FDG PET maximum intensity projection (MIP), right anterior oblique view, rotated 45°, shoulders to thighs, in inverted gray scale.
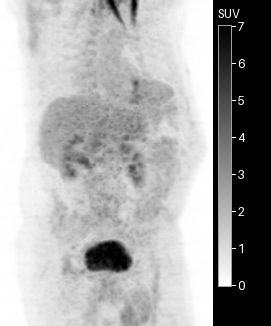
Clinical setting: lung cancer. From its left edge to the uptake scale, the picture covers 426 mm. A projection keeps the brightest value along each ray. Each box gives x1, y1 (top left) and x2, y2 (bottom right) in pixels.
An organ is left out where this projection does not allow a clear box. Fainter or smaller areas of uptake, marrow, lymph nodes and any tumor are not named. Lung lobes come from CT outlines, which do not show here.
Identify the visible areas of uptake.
[{"structure": "heart", "location": "x1=94 y1=71 x2=176 y2=111", "uptake": "peak SUV 4.7 in this picture"}, {"structure": "liver", "location": "x1=38 y1=92 x2=159 y2=173", "uptake": "projected value about SUV 2.6"}, {"structure": "right kidney", "location": "x1=54 y1=130 x2=92 y2=180", "uptake": "peak SUV 4.9 in this picture"}, {"structure": "left kidney", "location": "x1=113 y1=139 x2=149 y2=188", "uptake": "peak SUV 5.1 in this picture"}, {"structure": "urinary bladder", "location": "x1=83 y1=239 x2=134 y2=282", "uptake": "peak over SUV 7, where the scale ends"}]
There is a focus of increased uptake in the lower neck, left of the midline (peak over SUV 7, where the scale ends), at x1=127 y1=0 x2=139 y2=26. A focus of increased uptake lies in the lower neck, right of the midline, at x1=104 y1=0 x2=125 y2=24; peak over SUV 7, where the scale ends. There is a focus of increased uptake in the lower neck, near the midline (peak SUV 3.9 in this picture), at x1=97 y1=0 x2=105 y2=14. A focus of increased uptake lies in the lower neck, right of the midline, at x1=89 y1=8 x2=95 y2=15; peak SUV 3.8 in this picture.
There is also increased uptake at x1=83 y1=255 x2=85 y2=258 on this projection (peak SUV 6.9 in this picture).